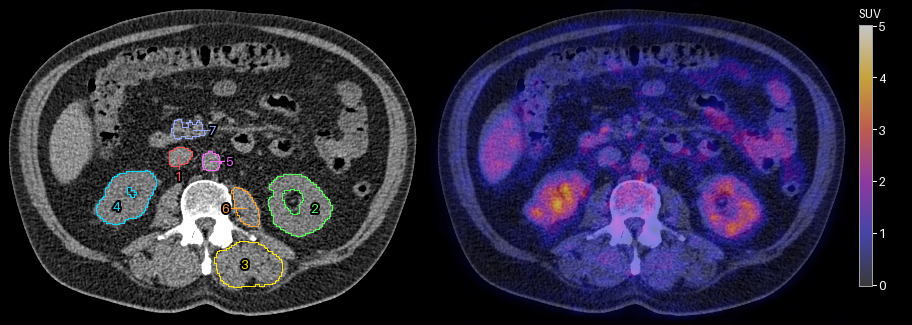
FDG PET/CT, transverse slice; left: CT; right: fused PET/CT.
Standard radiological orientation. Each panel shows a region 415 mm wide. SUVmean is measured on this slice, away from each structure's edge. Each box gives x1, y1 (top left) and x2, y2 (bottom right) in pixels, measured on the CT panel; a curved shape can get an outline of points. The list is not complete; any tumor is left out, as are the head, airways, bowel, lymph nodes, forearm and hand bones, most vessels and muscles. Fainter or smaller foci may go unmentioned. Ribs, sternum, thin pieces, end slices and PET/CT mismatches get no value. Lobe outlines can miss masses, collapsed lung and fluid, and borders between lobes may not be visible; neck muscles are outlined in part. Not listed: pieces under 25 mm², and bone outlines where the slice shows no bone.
Abdomen.
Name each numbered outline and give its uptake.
1: inferior vena cava, SUVmean 1.2
2: left kidney, SUVmean 2.1
3: left deep back muscles, SUVmean 0.9
4: right kidney, SUVmean 2.3
5: aorta, SUVmean 1.7
6: left psoas, SUVmean 0.8
7: pancreas, SUVmean 1.0
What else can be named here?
Liver: x1=49 y1=100 x2=91 y2=183; SUVmean 1.5
Right deep back muscles: x1=132 y1=241 x2=199 y2=284; SUVmean 0.9
Right psoas: x1=156 y1=187 x2=178 y2=224; SUVmean 0.8
Vertebrae (parts of two levels): outline 197,180 212,180 225,187 230,197 227,218 255,240 241,230 233,229 230,231 232,240 223,247 222,233 214,230 217,220 208,215 193,220 196,229 188,243 182,244 183,236 179,232 159,238 182,223 183,191 and x1=191 y1=230 x2=201 y2=243 and x1=209 y1=231 x2=222 y2=246 and x1=202 y1=253 x2=210 y2=273; SUVmean 1.7